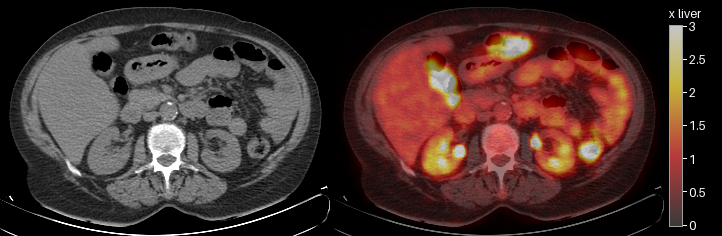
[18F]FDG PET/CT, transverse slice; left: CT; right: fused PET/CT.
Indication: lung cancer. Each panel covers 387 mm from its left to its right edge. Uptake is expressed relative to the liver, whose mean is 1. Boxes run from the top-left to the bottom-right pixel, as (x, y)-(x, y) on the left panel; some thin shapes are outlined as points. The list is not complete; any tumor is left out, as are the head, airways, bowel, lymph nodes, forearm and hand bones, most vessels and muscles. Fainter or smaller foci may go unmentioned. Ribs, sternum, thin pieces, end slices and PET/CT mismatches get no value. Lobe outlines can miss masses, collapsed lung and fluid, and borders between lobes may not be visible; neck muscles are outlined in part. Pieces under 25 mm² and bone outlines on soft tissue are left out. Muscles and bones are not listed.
The slice passes through the abdomen.
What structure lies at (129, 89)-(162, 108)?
Pancreas, mean uptake 0.8 times the liver's.
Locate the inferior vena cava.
At (143, 110)-(156, 121).
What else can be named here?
Aorta: (159, 101)-(177, 120); mean uptake 1.0 times the liver's
Liver: (33, 36)-(119, 163); here 1.1 times the whole liver's mean
Right kidney: (87, 126)-(130, 173); mean uptake 2.1 times the liver's
Left kidney: (201, 130)-(241, 171); mean uptake 2.0 times the liver's
Stomach: (125, 55)-(177, 83); mean uptake 1.1 times the liver's; within 1 cm of its outline or inside it: peak above 3 times the liver's mean, the top of the scale
Increased uptake in or close to the left kidney lies at (197, 135)-(207, 148), (215, 158)-(229, 169) and (226, 145)-(234, 154); brightest of these: peak above 3 times the liver's mean, the top of the scale. On PET there is increased uptake at (92, 139)-(115, 171) and (119, 145)-(130, 158), in or next to the right kidney (brightest of these: peak above 3 times the liver's mean, the top of the scale).
Further areas of uptake in the abdomen or pelvis: (93, 61)-(125, 106), (161, 37)-(196, 54) and (245, 141)-(265, 160); highest among them: peak above 3 times the liver's mean, the top of the scale.